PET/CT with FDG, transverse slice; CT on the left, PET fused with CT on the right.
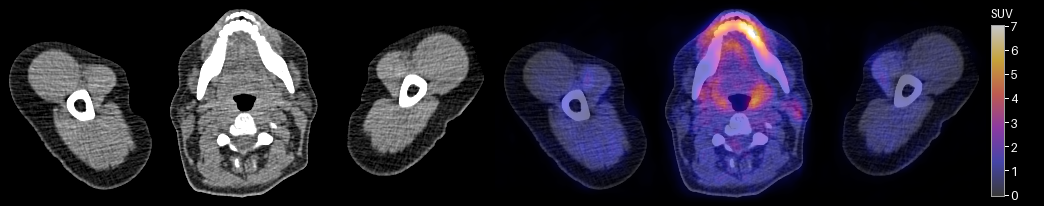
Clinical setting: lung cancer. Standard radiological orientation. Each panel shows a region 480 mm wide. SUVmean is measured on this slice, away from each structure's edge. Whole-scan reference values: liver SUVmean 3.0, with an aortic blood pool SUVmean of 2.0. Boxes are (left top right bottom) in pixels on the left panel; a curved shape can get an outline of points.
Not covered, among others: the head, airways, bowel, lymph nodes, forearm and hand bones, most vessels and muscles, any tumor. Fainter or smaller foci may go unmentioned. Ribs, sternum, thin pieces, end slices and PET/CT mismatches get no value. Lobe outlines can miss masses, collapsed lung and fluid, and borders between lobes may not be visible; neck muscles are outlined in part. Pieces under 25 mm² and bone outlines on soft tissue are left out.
Level of the upper cervical spine.
Anatomy and uptake:
- Left humerus: (399 74 426 107); SUVmean about 0.7
- Right humerus: (67 89 94 121); SUVmean about 0.8
- Cervical vertebrae (parts of two levels): (236 114 253 132) and (270 122 276 127) and (230 127 241 133) and (257 134 272 146) and (217 134 229 144)
Increased uptake at the level of the upper neck, over 4 cm in front of the spine, near the midline covers (213 19 271 53) (peak over SUV 7, where the scale ends). There is a focus of increased uptake at the level of the upper neck, left of the midline, in front of the spine (peak SUV 5.0 in this picture), at (255 87 267 106). A focus of increased uptake lies at the level of the upper neck, over 4 cm in front of the spine, near the midline, at (232 43 242 47); peak SUV 4.4 in this picture.